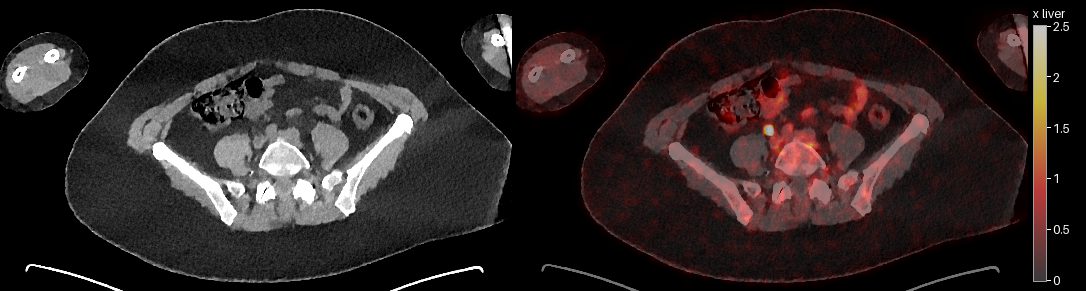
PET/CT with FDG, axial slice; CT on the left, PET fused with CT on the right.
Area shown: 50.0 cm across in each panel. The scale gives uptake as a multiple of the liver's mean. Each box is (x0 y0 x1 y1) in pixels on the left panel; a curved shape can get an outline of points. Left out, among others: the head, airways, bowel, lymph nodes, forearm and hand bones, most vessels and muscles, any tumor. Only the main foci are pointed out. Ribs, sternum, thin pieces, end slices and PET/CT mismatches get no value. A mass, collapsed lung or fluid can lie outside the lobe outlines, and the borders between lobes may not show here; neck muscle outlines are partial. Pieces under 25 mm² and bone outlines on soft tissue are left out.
Pelvis.
Anatomy and uptake:
- Left common iliac artery: (288 127 300 137)
- Right common iliac artery: (264 124 276 135)
- Left iliac vein: (271 132 303 148)
- Right common iliac vein: (252 135 265 149)
- Left paraspinal muscles: (294 199 334 223); about 0.2 x liver
- Right paraspinal muscles: (238 199 282 229); about 0.2 x liver
- Left gluteus medius: (358 138 405 197); about 0.1 x liver
- Right gluteus medius: outline 163,164 174,167 207,193 213,211 208,211 191,195 172,185 161,171; about 0.2 x liver
- Left psoas muscle: (312 126 345 161); about 0.2 x liver
- Left iliopsoas muscle: (349 155 359 163)
- Right psoas muscle: (215 135 251 172); about 0.2 x liver
- Left iliac bone: outline 402,112 412,117 412,130 394,139 367,166 355,189 355,210 345,216 336,206 336,201 347,183 348,171 375,148; about 0.4 x liver
- Right iliac bone: outline 156,141 162,141 190,168 218,184 221,194 237,214 231,225 222,222 218,209 200,185 171,163 153,156 152,146; about 0.4 x liver
- Sacrum: (322 172 341 190) and (226 181 244 197); about 0.5 x liver
- Vertebra: (259 141 309 174) and (295 186 307 200) and (262 187 274 202); about 0.7 x liver
Further areas of uptake in the abdomen or pelvis: (249 125 256 134); peak above the display maximum of 2.5 x liver.